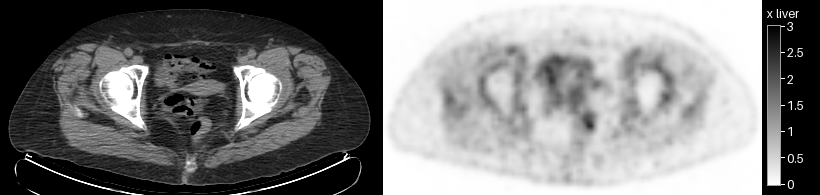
PET/CT with FDG, transverse slice; left: CT; right: PET, darker meaning more uptake.
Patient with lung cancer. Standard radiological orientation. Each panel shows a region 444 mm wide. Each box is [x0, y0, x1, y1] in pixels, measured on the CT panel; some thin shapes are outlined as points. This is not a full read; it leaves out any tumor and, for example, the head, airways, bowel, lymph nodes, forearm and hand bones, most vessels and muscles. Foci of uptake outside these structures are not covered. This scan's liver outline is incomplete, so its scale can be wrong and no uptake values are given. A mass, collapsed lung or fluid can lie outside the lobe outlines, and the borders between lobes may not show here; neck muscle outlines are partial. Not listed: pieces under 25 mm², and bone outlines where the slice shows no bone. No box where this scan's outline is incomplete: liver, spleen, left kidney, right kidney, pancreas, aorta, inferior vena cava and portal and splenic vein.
Pelvic level.
Structures:
- Left external iliac or femoral artery: [248, 50, 256, 58]
- Right external iliac or femoral artery: [124, 48, 132, 56]
- Left external iliac or femoral vein: [238, 56, 247, 65]
- Right external iliac or femoral vein: [133, 55, 142, 63]
- Left gluteus maximus: outline 307,114 314,114 316,121 304,134 255,155 217,166 209,165 209,157 217,150
- Right gluteus maximus: [62, 115, 170, 164]
- Left gluteus medius: [304, 76, 321, 96] and [300, 104, 306, 111]
- Right gluteus medius: [57, 74, 79, 110]
- Left gluteus minimus: [290, 70, 304, 100]
- Right gluteus minimus: [77, 74, 90, 105]
- Left iliopsoas: [253, 48, 288, 68]
- Right iliopsoas: [95, 47, 126, 66]
- Left hip bone around the acetabulum: [235, 66, 271, 129]
- Right hip bone around the acetabulum: [112, 65, 147, 128]
- Coccyx or lowest sacrum: [186, 162, 193, 170]
- Left femur: [248, 73, 282, 107]
- Right femur: [99, 70, 133, 105]